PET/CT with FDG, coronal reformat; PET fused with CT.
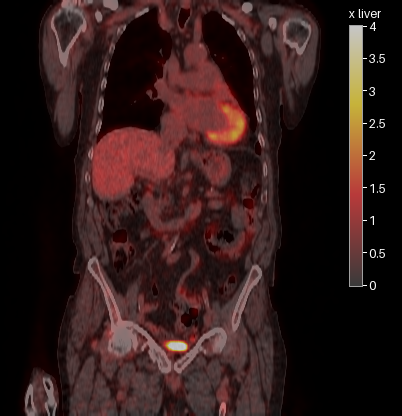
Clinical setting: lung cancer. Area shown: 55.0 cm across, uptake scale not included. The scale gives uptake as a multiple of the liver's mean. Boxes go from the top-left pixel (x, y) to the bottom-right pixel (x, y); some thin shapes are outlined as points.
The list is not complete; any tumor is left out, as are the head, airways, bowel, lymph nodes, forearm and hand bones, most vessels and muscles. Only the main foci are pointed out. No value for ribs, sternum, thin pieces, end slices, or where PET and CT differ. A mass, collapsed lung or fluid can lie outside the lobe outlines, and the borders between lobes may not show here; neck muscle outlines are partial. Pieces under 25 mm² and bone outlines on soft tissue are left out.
The plane lies in the middle of the trunk.
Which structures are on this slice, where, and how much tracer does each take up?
| Structure | Location | Uptake |
|---|---|---|
| urinary bladder | (160, 338) to (190, 352) | peak over 4 x liver, where the scale ends |
| liver | (92, 128) to (174, 199) | here 1.0 times the whole liver's mean |
| right lower lobe | (98, 113) to (158, 140) | mean uptake 0.1 times the liver's |
| right middle lobe | (104, 81) to (162, 115) | mean uptake 0.2 times the liver's |
| left upper lobe | (202, 13) to (255, 130) | mean uptake 0.2 times the liver's |
| right upper lobe | (107, 9) to (171, 87) | mean uptake 0.2 times the liver's |
| pancreas | (155, 197) to (171, 209) and (205, 191) to (221, 196) | - |
| stomach | (191, 150) to (231, 187) | mean uptake 0.7 times the liver's |
| myocardium | outline (222, 106) (235, 106) (236, 109) (240, 109) (245, 119) (245, 127) (241, 140) (238, 140) (237, 143) (231, 143) (230, 146) (213, 146) (212, 143) (207, 143) (206, 140) (203, 140) (202, 134) (209, 134) (210, 138) (217, 138) (218, 141) (223, 141) (224, 138) (231, 138) (238, 127) (238, 116) (233, 115) (232, 112) (224, 112) | mean uptake 1.8 times the liver's |
| left atrium | (173, 94) to (218, 130) | mean uptake 0.7 times the liver's |
| right atrium | (162, 113) to (185, 133) | mean uptake 0.7 times the liver's |
| left ventricle | (204, 109) to (237, 140) | mean uptake 1.2 times the liver's |
| aorta | (184, 44) to (205, 62) and (178, 231) to (179, 237) | mean uptake 0.7 times the liver's |
| left iliac artery | (202, 291) to (210, 315) | - |
| right common iliac artery | (163, 241) to (175, 255) | - |
| right iliac artery | (139, 297) to (143, 312) | - |
| left iliac vein | (203, 313) to (210, 327) | - |
| right external iliac vein | (137, 313) to (143, 324) | - |
| inferior vena cava | (161, 125) to (184, 152) | mean uptake 0.7 times the liver's |
| portal and splenic vein | (139, 172) to (151, 177) and (199, 188) to (204, 193) | - |
| pulmonary artery | (177, 66) to (221, 87) | mean uptake 0.7 times the liver's |
| left gluteus medius | (256, 288) to (263, 321) | - |
| right gluteus medius | (71, 285) to (91, 337) | mean uptake 0.3 times the liver's |
| left gluteus minimus | (245, 291) to (257, 327) | mean uptake 0.3 times the liver's |
| right gluteus minimus | (90, 278) to (104, 334) | mean uptake 0.3 times the liver's |
| left iliopsoas | outline (244, 278) (245, 284) (232, 310) (228, 327) (222, 327) (221, 324) (212, 324) (211, 310) (213, 303) (218, 303) (219, 307) (223, 307) (224, 303) (227, 303) (237, 293) and (230, 344) to (246, 371) | mean uptake 0.3 times the liver's |
| right iliopsoas | (106, 278) to (135, 321) and (102, 360) to (116, 374) | mean uptake 0.4 times the liver's |
| left ilium, acetabulum and pubic bone | outline (212, 328) (223, 328) (225, 332) (225, 340) (221, 349) (218, 349) (217, 352) (202, 352) (200, 349) (181, 371) (175, 371) (174, 366) (177, 360) (185, 357) (189, 350) (193, 350) (200, 338) (211, 332) | mean uptake 0.4 times the liver's |
| left ilium | outline (252, 266) (258, 266) (260, 269) (259, 281) (249, 291) (240, 313) (237, 327) (233, 331) (233, 313) (246, 287) | mean uptake 0.4 times the liver's |
| right ilium, acetabulum and pubic bone | outline (92, 256) (96, 256) (100, 274) (104, 278) (105, 284) (116, 303) (116, 309) (121, 321) (133, 322) (134, 325) (138, 325) (141, 328) (142, 332) (146, 332) (152, 338) (154, 343) (163, 350) (166, 359) (169, 360) (169, 371) (161, 371) (157, 363) (150, 359) (147, 349) (141, 349) (140, 352) (136, 352) (125, 337) (122, 337) (121, 334) (114, 334) (111, 331) (111, 319) (101, 285) (88, 268) (88, 263) | mean uptake 0.4 times the liver's |
| left clavicle | (243, 3) to (251, 12) | - |
| right clavicle | (105, 0) to (116, 8) and (78, 0) to (89, 5) | - |
| right femur | (108, 335) to (131, 356) | mean uptake 0.2 times the liver's |
| left humerus | (283, 19) to (310, 55) | mean uptake 0.2 times the liver's |
| right humerus | (51, 9) to (85, 68) | mean uptake 0.2 times the liver's |
| left scapula | (269, 19) to (276, 30) | - |
| right scapula | (62, 0) to (79, 8) and (95, 13) to (101, 21) | mean uptake 0.3 times the liver's |
| right ribs | (136, 9) to (147, 18) and (117, 25) to (124, 33) and (109, 44) to (113, 52) and (104, 63) to (108, 71) and (101, 78) to (105, 90) and (98, 97) to (102, 112) and (95, 122) to (100, 133) and (89, 147) to (92, 159) and (85, 172) to (89, 180) | - |
| left ribs | (222, 16) to (233, 24) and (238, 31) to (245, 40) and (249, 50) to (253, 58) and (253, 69) to (256, 77) and (254, 88) to (257, 99) and (256, 109) to (260, 121) and (258, 134) to (263, 146) and (263, 163) to (266, 174) and (261, 191) to (266, 202) | - |